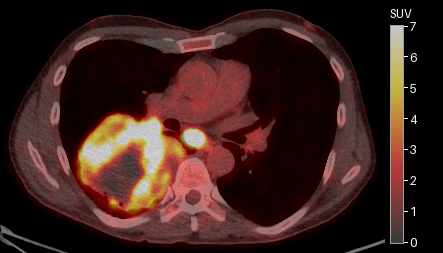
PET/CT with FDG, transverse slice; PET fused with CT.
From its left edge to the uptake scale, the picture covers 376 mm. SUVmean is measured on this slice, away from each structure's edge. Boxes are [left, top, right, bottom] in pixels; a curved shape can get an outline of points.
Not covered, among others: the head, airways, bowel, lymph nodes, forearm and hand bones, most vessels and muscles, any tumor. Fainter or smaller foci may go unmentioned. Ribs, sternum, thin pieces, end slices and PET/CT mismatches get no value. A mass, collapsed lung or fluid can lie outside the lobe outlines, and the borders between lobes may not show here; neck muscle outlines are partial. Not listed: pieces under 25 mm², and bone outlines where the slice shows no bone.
The slice passes through the chest.
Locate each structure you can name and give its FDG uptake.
Anatomy and uptake:
- Left lower lobe: [218, 142, 329, 224]; SUVmean about 0.4
- Right lower lobe: outline 90,115 105,115 77,143 72,157 74,176 62,142 61,128 and [96, 201, 112, 214]
- Left upper lobe: [213, 29, 338, 148]; SUVmean about 0.3
- Right upper lobe: [61, 40, 192, 124]; SUVmean about 0.3
- Aorta: [178, 62, 213, 97] and [207, 146, 233, 176]; SUVmean about 1.6
- Pulmonary artery: [154, 62, 249, 122] and [252, 132, 268, 151]; SUVmean about 1.5
- Left deep back muscles: [199, 215, 236, 235]; SUVmean about 0.9
- Right deep back muscles: [152, 214, 189, 233]; SUVmean about 0.8
- Left scapula: [342, 166, 359, 182]
- Right scapula: [28, 143, 58, 186]
- Sternum: [178, 36, 216, 51]
- Vertebrae (parts of two levels): [160, 159, 224, 220] and [192, 217, 196, 229]; SUVmean about 1.9
- Right ribs: [74, 38, 96, 50] and [53, 67, 64, 85] and [51, 104, 58, 125] and [58, 149, 69, 174] and [164, 189, 172, 201] and [96, 211, 149, 226]
- Left ribs: [286, 29, 311, 42] and [331, 60, 343, 80] and [337, 105, 344, 127] and [322, 153, 334, 184] and [211, 187, 223, 203] and outline 300,211 304,212 290,225 276,233 262,233 254,229 256,227 274,226
Increased uptake in the chest, right of the midline, next to the right lower lobe covers [76, 114, 210, 216] (peak over SUV 7, where the scale ends).